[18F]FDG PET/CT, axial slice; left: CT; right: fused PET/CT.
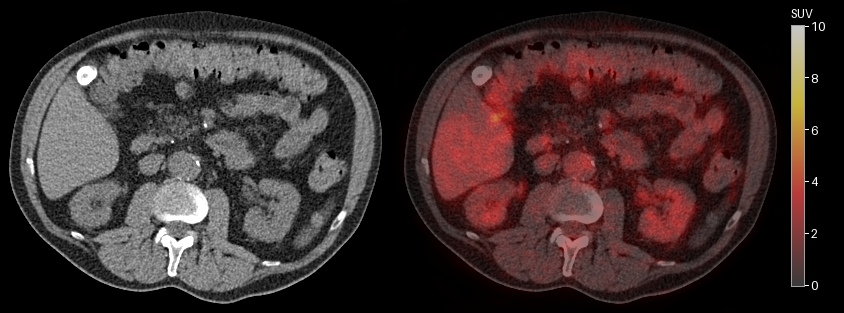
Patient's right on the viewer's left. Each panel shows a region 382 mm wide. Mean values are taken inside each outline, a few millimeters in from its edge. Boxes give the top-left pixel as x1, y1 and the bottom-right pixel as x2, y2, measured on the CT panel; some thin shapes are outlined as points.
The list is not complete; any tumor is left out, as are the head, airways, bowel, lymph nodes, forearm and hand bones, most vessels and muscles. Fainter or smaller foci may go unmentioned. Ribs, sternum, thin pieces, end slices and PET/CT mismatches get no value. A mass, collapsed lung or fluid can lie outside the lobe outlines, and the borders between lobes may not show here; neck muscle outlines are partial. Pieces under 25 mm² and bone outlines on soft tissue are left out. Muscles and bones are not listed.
The slice passes through the abdomen.
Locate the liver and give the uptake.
At x1=36 y1=79 x2=119 y2=198; mean SUV 2.4.
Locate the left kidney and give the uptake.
At x1=244 y1=179 x2=300 y2=241; mean SUV 2.5.
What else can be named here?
Right kidney: x1=69 y1=180 x2=120 y2=226; mean SUV 2.3
Aorta: x1=169 y1=151 x2=200 y2=179; mean SUV 2.5
Spleen: x1=297 y1=213 x2=323 y2=244
IVC: x1=140 y1=154 x2=163 y2=173; mean SUV 2.0
Pancreas: x1=164 y1=116 x2=188 y2=132